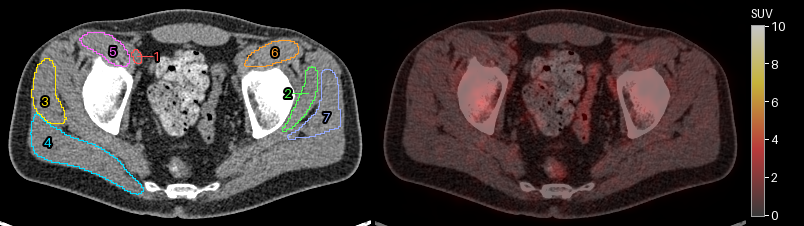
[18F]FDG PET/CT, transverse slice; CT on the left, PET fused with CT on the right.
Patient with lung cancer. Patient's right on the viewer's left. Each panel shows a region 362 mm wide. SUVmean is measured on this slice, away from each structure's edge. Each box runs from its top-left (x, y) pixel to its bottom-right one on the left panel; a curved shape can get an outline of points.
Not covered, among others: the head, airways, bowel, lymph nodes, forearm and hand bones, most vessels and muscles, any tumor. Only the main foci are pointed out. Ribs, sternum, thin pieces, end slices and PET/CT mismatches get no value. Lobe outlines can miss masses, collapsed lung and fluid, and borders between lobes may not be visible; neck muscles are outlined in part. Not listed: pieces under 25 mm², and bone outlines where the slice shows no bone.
The slice passes through the pelvis.
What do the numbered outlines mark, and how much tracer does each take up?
1: right external iliac or femoral vein
2: left gluteus minimus, SUVmean 0.9
3: right gluteus medius, SUVmean 0.8
4: right gluteus maximus, SUVmean 0.6
5: right iliopsoas, SUVmean 0.8
6: left iliopsoas, SUVmean 1.0
7: left gluteus medius, SUVmean 0.7
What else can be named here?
Left external iliac or femoral artery: (245, 44) to (255, 54)
Right external iliac or femoral artery: (125, 43) to (133, 51)
Left external iliac or femoral vein: (234, 50) to (246, 65)
Left gluteus maximus: outline (339, 127) (341, 151) (334, 159) (282, 171) (241, 193) (225, 191) (225, 186) (236, 175) (271, 149) (298, 143); SUVmean 0.7
Right gluteus minimus: (59, 64) to (89, 120); SUVmean 0.7
Left ilium and acetabulum: (242, 69) to (294, 137); SUVmean 1.2
Right ilium and acetabulum: (82, 58) to (132, 134); SUVmean 1.6
Sacrum: (165, 183) to (218, 197) and (145, 183) to (158, 190); SUVmean 0.5